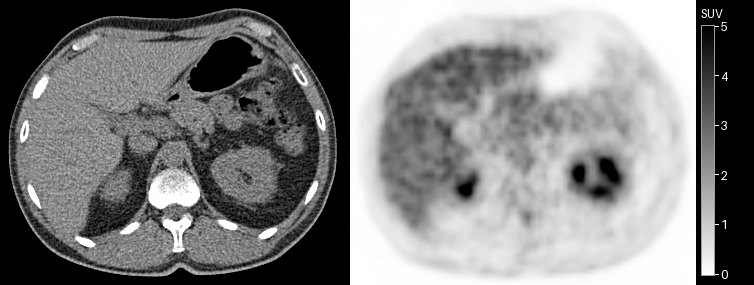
18F-FDG PET/CT, axial view; left: CT; right: PET, darker meaning more uptake.
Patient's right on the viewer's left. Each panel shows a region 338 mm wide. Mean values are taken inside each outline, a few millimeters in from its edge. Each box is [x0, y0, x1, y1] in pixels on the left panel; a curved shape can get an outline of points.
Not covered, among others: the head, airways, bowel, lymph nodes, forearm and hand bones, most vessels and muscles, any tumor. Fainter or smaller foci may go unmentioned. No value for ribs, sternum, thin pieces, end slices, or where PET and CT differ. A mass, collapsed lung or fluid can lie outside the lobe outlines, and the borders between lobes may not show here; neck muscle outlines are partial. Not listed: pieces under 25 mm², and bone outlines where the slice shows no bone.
Abdomen.
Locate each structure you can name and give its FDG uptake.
[{"structure": "left adrenal gland", "location": "[193, 136, 208, 149]"}, {"structure": "gallbladder", "location": "[102, 110, 115, 121]"}, {"structure": "left kidney", "location": "[210, 147, 275, 201]", "uptake": "SUVmean 3.8"}, {"structure": "right kidney", "location": "[102, 170, 129, 200]", "uptake": "SUVmean 4.8"}, {"structure": "liver", "location": "[25, 38, 211, 232]", "uptake": "SUVmean 2.8"}, {"structure": "pancreas", "location": "[172, 99, 212, 130]", "uptake": "SUVmean 2.4"}, {"structure": "stomach", "location": "[167, 34, 266, 106]", "uptake": "SUVmean 0.5"}, {"structure": "aorta", "location": "[161, 141, 186, 164]", "uptake": "SUVmean 2.1"}, {"structure": "inferior vena cava", "location": "[129, 135, 157, 154]", "uptake": "SUVmean 1.9"}, {"structure": "portal and splenic vein", "location": "[126, 119, 143, 127] and [147, 122, 158, 127]"}, {"structure": "left deep back muscles", "location": "[186, 222, 257, 260]", "uptake": "SUVmean 0.7"}, {"structure": "right deep back muscles", "location": "[99, 227, 171, 261]", "uptake": "SUVmean 0.6"}, {"structure": "vertebra", "location": "[149, 184, 198, 207] and [164, 218, 189, 251]"}, {"structure": "right ribs", "location": "[33, 76, 48, 97] and [21, 121, 28, 140] and [29, 184, 40, 207] and [121, 223, 139, 234] and [75, 236, 94, 246]"}, {"structure": "left ribs", "location": "[293, 64, 306, 84] and [316, 110, 323, 129] and [306, 181, 317, 203] and [219, 221, 237, 229] and [259, 227, 275, 237]"}]
Increased uptake in or close to the left kidney lies at [223, 165, 234, 182], [243, 187, 257, 195] and [250, 158, 269, 183]; highest among them: peak above SUV 5, the top of the scale. On PET there is increased uptake at [108, 180, 123, 196], in or next to the right kidney (peak above SUV 5, the top of the scale).